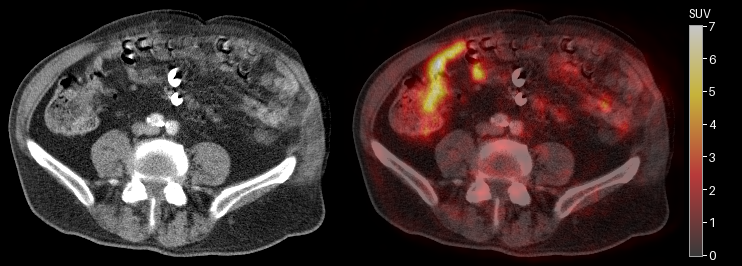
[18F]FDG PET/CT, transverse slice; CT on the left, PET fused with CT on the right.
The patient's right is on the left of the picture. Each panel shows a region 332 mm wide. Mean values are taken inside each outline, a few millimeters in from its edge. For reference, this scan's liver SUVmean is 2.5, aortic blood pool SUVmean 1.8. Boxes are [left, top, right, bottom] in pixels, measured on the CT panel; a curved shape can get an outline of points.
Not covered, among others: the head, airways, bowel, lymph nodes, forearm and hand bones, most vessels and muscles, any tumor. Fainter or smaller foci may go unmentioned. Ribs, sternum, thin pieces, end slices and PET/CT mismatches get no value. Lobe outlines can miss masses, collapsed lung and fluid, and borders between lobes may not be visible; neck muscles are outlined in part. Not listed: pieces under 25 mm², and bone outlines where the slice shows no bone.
Level of the iliac crests.
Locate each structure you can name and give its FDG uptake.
[{"structure": "left common iliac artery", "location": "[166, 120, 177, 134]"}, {"structure": "right common iliac artery", "location": "[146, 114, 164, 125]"}, {"structure": "left common iliac vein", "location": "[151, 129, 159, 133]"}, {"structure": "right common iliac vein", "location": "[132, 123, 147, 133]"}, {"structure": "left deep back muscles", "location": "[160, 209, 208, 244]", "uptake": "SUVmean 0.6"}, {"structure": "right deep back muscles", "location": "[94, 199, 147, 238]", "uptake": "SUVmean 0.7"}, {"structure": "left psoas", "location": "[194, 143, 227, 182]", "uptake": "SUVmean 0.7"}, {"structure": "right psoas", "location": "[92, 131, 128, 174]", "uptake": "SUVmean 0.7"}, {"structure": "left ilium", "location": "outline 289,155 293,155 296,161 285,181 255,188 243,194 219,218 211,216 212,202 222,191 256,179", "uptake": "SUVmean 0.7"}, {"structure": "right ilium", "location": "outline 26,138 84,180 93,204 88,207 83,204 56,173 41,165 29,151", "uptake": "SUVmean 0.7"}, {"structure": "vertebrae (parts of two levels)", "location": "outline 155,140 182,146 187,157 184,173 172,155 165,151 151,150 138,154 138,149 and [122, 174, 144, 201] and [109, 179, 119, 184] and [165, 182, 185, 204] and [129, 191, 145, 201] and [166, 194, 181, 204]", "uptake": "SUVmean 1.0"}]
There is increased uptake outside the named organs at [79, 43, 119, 111] and [130, 65, 139, 77] (brightest of these: peak above SUV 7, the top of the scale).